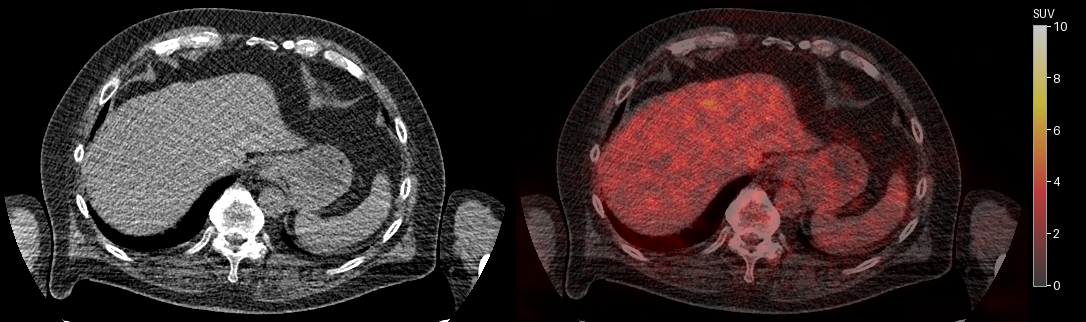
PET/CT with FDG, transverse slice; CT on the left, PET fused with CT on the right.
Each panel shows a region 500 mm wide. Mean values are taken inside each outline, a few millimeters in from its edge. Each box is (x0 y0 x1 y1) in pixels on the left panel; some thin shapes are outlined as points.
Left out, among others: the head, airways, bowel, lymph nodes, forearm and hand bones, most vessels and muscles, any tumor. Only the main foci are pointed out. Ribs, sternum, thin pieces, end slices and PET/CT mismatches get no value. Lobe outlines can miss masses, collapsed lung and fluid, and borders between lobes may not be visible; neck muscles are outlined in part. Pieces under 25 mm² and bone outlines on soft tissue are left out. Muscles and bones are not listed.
Lower chest and upper abdomen.
Outlined structures:
- Liver: (81 72 300 236); SUVmean 2.7
- Left lower lobe: (283 232 294 247)
- Right lower lobe: outline 229,177 233,180 214,198 199,230 177,244 143,250 117,244 100,230 91,213 104,226 123,237 134,240 163,237 178,228 212,186 and (97 108 105 124)
- Spleen: (294 172 391 251); SUVmean 1.7, below the liver
- Stomach: (271 143 351 210); SUVmean 1.9, below the liver
- Aorta: (258 186 285 216); SUVmean 1.9, below the liver
- Inferior vena cava: (211 158 239 176); SUVmean 2.2, below the liver